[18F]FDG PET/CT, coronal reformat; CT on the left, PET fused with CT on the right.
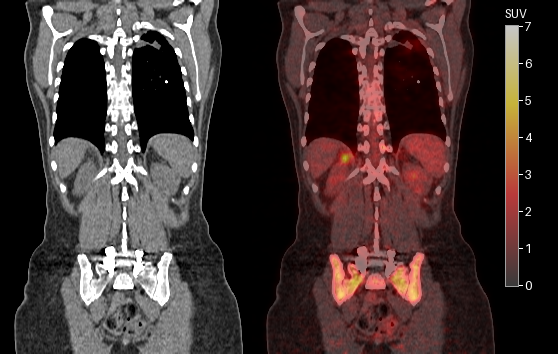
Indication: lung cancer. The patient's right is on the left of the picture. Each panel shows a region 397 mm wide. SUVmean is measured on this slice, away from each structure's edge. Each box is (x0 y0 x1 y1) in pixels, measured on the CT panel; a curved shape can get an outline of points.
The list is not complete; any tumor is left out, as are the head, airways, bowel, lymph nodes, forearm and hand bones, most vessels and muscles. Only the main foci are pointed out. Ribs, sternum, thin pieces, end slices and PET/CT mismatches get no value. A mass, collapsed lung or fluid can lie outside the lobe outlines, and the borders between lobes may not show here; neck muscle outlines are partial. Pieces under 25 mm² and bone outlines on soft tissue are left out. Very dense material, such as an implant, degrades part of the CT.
The plane lies in the back part of the trunk.
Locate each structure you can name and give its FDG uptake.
The left kidney is at (151 163 179 196). Right kidney: (71 165 93 196). The liver is at (55 137 87 177). Lower lobe of the left lung (132 45 192 151): mean SUV 0.5. The lower lobe of the right lung is at (54 52 106 151), mean SUV 0.5. Upper lobe of the left lung at (141 32 174 55). Upper lobe of the right lung (65 39 99 59): mean SUV 0.4. Spleen (149 133 192 177): mean SUV 1.9. The left paraspinal muscles are at (128 182 164 252) and (121 4 138 31), mean SUV 0.8. Right paraspinal muscles, (81 184 121 256) and (97 9 115 35), mean SUV 0.8. The left gluteus maximus is at (142 283 192 353), mean SUV 0.6. Right gluteus maximus, (61 279 107 353), mean SUV 0.6. Left gluteus medius (169 260 181 293): mean SUV 0.5. Right gluteus medius, (71 264 79 289), mean SUV 0.6. Left pelvic bone (153 253 171 304): mean SUV 3.6. The right pelvic bone is at (77 253 93 304), mean SUV 3.4. Sacrum, (132 262 155 297) and (91 262 113 297) and (114 273 132 287), mean SUV 3.0. Left clavicle at (174 0 182 5). The left scapula is at outline 190,15 192,20 190,22 189,35 196,62 198,100 196,98 196,67 190,41 182,29 177,25 174,27 175,22 182,24 and (190 0 200 5), mean SUV 0.8. Right scapula, outline 44,6 48,6 51,9 50,21 54,30 62,34 68,28 71,30 70,33 58,36 53,43 50,64 51,81 48,80 48,69 53,36 43,16, mean SUV 1.0. The vertebrae (parts of 16 levels) are at (116 9 119 14) and (116 19 120 25) and (132 22 138 31) and (113 28 125 36) and (101 36 117 48) and (120 39 131 46) and (108 47 112 57) and (122 49 124 57) and (109 66 115 78) and (121 66 127 78) and (109 79 128 95) and (110 94 129 108) and (120 109 129 121) and (111 111 118 121) and (125 124 129 134) and (111 125 115 134) and (112 140 115 153) and (128 140 132 153) and (110 157 136 183) and (132 176 137 188) and (111 178 115 184) and (121 187 128 199) and (122 208 125 218) and (122 223 126 237) and (121 240 126 252), mean SUV 1.8. Right ribs: (90 36 100 40) and (63 43 70 50) and (101 49 106 53) and (57 62 62 70) and (105 62 109 72) and (106 75 109 85) and (55 77 59 85) and (107 92 109 98) and (54 94 56 102) and (107 107 110 113) and (52 112 56 123) and (105 124 110 130) and (49 137 53 145) and (105 144 110 149) and (51 161 54 169) and (98 169 106 175) and (60 184 64 192). The left ribs are at (140 22 150 27) and (163 30 173 40) and (133 36 138 40) and (175 49 180 57) and (127 49 131 55) and (126 62 129 70) and (181 67 185 74) and (127 75 130 83) and (184 82 188 91) and (187 97 190 106) and (130 105 132 111) and (190 114 192 123) and (131 122 135 128) and (194 137 197 145) and (133 144 139 151) and (193 163 196 171) and (138 167 145 173) and (184 187 188 194).
There is also increased uptake at (90 155 95 160) (SUV up to 5.3 here).